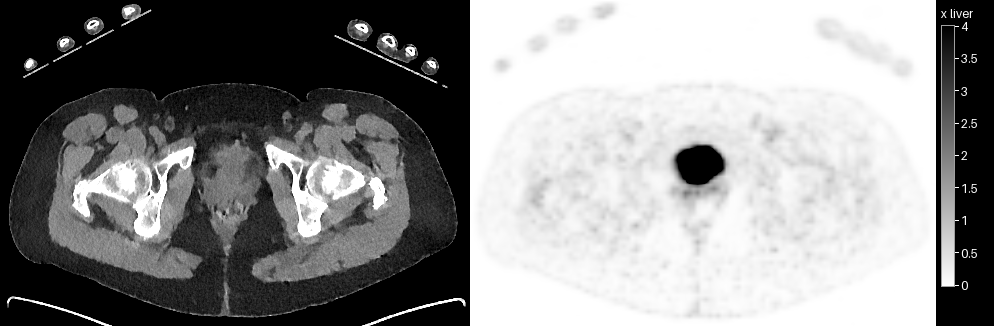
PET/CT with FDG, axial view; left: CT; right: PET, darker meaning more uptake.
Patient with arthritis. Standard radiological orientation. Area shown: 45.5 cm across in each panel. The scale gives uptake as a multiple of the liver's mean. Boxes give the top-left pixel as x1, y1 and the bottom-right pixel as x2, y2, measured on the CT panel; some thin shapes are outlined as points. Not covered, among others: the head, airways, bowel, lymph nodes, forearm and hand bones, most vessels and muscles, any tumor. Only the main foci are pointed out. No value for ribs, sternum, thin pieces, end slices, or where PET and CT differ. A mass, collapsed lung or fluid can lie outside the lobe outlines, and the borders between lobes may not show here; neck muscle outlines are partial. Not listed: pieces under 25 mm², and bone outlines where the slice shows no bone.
The slice passes through the pelvis.
On this slice:
- Bladder: x1=208 y1=145 x2=256 y2=180; peak above the display maximum of 4 x liver
- Left femoral artery: x1=302 y1=124 x2=312 y2=134
- Right femoral artery: x1=149 y1=127 x2=158 y2=134
- Left femoral vein: x1=294 y1=130 x2=305 y2=143
- Right femoral vein: x1=154 y1=132 x2=165 y2=143
- Left gluteus maximus: outline 397,201 406,206 406,221 395,242 386,249 352,265 312,277 263,280 257,274 257,264 262,259 313,246 355,229 386,212; about 0.2 x liver
- Right gluteus maximus: x1=53 y1=210 x2=195 y2=277; about 0.2 x liver
- Right gluteus medius: x1=65 y1=167 x2=75 y2=186
- Left iliopsoas muscle: x1=314 y1=126 x2=350 y2=158; about 0.3 x liver
- Right iliopsoas muscle: x1=117 y1=127 x2=147 y2=152; about 0.4 x liver
- Left acetabulum, superior pubic ramus and ischium: outline 268,144 305,159 307,165 299,173 299,188 326,199 327,208 319,218 321,228 310,237 303,237 297,231 299,213 291,191 293,175 285,166 271,168 266,155; about 0.4 x liver
- Right acetabulum, superior pubic ramus and ischium: outline 186,147 193,149 190,165 187,168 176,166 167,173 158,232 143,238 134,228 137,212 133,204 149,193 159,191 159,176 153,162; about 0.4 x liver
- Left femur: x1=307 y1=157 x2=386 y2=210; about 0.3 x liver
- Right femur: x1=72 y1=160 x2=150 y2=216; about 0.3 x liver